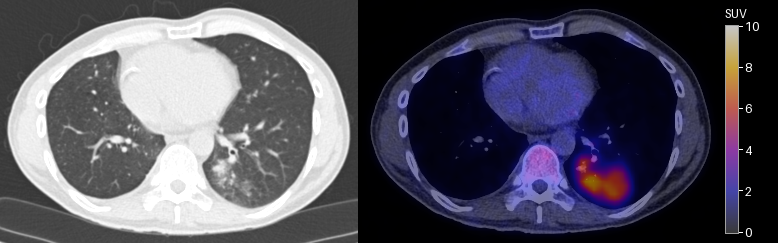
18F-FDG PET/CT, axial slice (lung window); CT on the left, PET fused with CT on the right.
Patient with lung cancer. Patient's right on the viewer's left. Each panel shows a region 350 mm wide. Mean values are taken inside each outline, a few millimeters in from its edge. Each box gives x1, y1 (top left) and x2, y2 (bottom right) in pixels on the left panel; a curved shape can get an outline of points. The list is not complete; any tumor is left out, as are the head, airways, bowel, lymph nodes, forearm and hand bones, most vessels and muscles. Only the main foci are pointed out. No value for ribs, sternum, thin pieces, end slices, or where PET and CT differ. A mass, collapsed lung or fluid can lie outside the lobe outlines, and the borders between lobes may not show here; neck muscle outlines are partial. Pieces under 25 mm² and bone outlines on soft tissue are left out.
Chest.
[{"structure": "lower lobe of the left lung", "location": "x1=217 y1=100 x2=313 y2=202 and x1=203 y1=135 x2=227 y2=185", "uptake": "mean SUV 0.5"}, {"structure": "lower lobe of the right lung", "location": "x1=46 y1=66 x2=165 y2=198", "uptake": "mean SUV 0.4"}, {"structure": "middle lobe of the right lung", "location": "outline 110,51 116,51 120,57 117,65 117,89 117,68 113,65 102,67 73,65 87,57 99,56"}, {"structure": "upper lobe of the left lung", "location": "x1=197 y1=34 x2=314 y2=115", "uptake": "mean SUV 0.3"}, {"structure": "heart muscle", "location": "outline 197,51 217,52 228,63 233,76 233,96 217,115 209,115 209,111 223,95 224,77 213,59 200,59 174,88 171,98 167,93 170,79 181,63", "uptake": "mean SUV 1.3"}, {"structure": "left atrium", "location": "x1=166 y1=100 x2=208 y2=124", "uptake": "mean SUV 1.6"}, {"structure": "right atrium", "location": "x1=118 y1=69 x2=166 y2=122", "uptake": "mean SUV 1.5"}, {"structure": "left ventricle", "location": "x1=172 y1=59 x2=223 y2=111", "uptake": "mean SUV 1.7"}, {"structure": "right ventricle", "location": "x1=135 y1=45 x2=193 y2=90", "uptake": "mean SUV 1.5"}, {"structure": "aorta", "location": "x1=189 y1=131 x2=213 y2=155", "uptake": "mean SUV 1.6"}, {"structure": "left paraspinal muscles", "location": "x1=183 y1=205 x2=229 y2=222", "uptake": "mean SUV 0.8"}, {"structure": "right paraspinal muscles", "location": "x1=126 y1=202 x2=173 y2=219", "uptake": "mean SUV 0.8"}, {"structure": "sternum", "location": "x1=166 y1=23 x2=202 y2=38"}, {"structure": "vertebrae (parts of two levels)", "location": "x1=144 y1=145 x2=211 y2=210 and x1=175 y1=206 x2=179 y2=222", "uptake": "mean SUV 2.9"}, {"structure": "right ribs", "location": "x1=86 y1=40 x2=108 y2=55 and x1=50 y1=66 x2=65 y2=81 and x1=37 y1=89 x2=46 y2=107 and x1=37 y1=114 x2=45 y2=136 and x1=44 y1=151 x2=56 y2=178 and x1=151 y1=176 x2=158 y2=186 and x1=69 y1=189 x2=108 y2=210"}, {"structure": "left ribs", "location": "x1=261 y1=34 x2=279 y2=47 and x1=297 y1=57 x2=313 y2=71 and x1=312 y1=80 x2=322 y2=96 and x1=314 y1=111 x2=319 y2=133 and x1=304 y1=148 x2=316 y2=175 and x1=198 y1=178 x2=205 y2=190 and x1=247 y1=191 x2=290 y2=216"}]
A focus of increased uptake lies in the left lung field, in or next to the lower lobe of the left lung, at x1=214 y1=155 x2=267 y2=203; SUV up to 8.1 here.